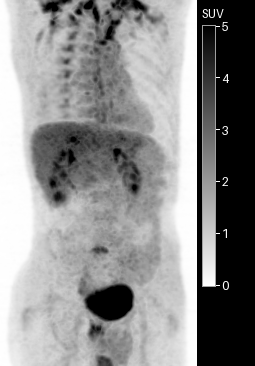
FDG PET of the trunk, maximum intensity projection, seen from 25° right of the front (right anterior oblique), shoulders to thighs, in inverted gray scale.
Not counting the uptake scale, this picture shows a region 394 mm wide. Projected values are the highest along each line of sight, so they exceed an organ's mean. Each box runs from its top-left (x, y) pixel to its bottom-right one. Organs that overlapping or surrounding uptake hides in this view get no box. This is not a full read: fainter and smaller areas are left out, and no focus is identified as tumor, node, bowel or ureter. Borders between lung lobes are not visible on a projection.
[{"structure": "liver", "location": "(28, 122) to (151, 206)", "uptake": "projected value about SUV 3.1"}, {"structure": "right kidney", "location": "(40, 134) to (85, 207)", "uptake": "peak over SUV 5, where the scale ends"}, {"structure": "left kidney", "location": "(103, 136) to (145, 198)", "uptake": "peak over SUV 5, where the scale ends"}, {"structure": "urinary bladder", "location": "(83, 284) to (134, 321)", "uptake": "peak over SUV 5, where the scale ends"}]
Increased uptake in the chest, right of the midline covers (42, 0) to (71, 14) (peak over SUV 5, where the scale ends). A focus of increased uptake lies in the lower neck, right of the midline, at (83, 0) to (100, 23); peak over SUV 5, where the scale ends. Focal uptake in the chest, near the midline, at (103, 19) to (120, 40): peak over SUV 5, where the scale ends. A focus of increased uptake lies in the lower neck, left of the midline, at (120, 0) to (147, 12); peak over SUV 5, where the scale ends. There is a focus of increased uptake in the lower neck or upper chest, right of the midline (peak over SUV 5, where the scale ends), at (74, 8) to (82, 15). There is a focus of increased uptake in the lower neck, left of the midline (peak over SUV 5, where the scale ends), at (110, 2) to (116, 8).